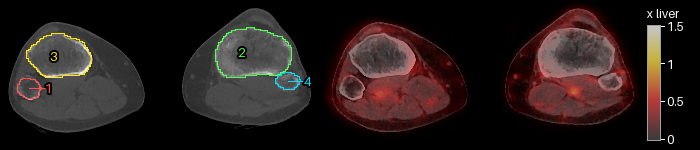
FDG PET/CT, axial slice (bone window); left: CT; right: fused PET/CT.
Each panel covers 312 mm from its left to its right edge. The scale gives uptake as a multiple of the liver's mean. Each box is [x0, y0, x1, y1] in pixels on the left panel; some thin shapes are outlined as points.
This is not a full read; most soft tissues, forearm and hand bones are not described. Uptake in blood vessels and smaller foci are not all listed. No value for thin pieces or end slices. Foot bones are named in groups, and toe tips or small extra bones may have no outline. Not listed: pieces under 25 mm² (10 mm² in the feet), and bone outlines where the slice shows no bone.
Knee region.
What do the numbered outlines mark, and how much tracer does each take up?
1: right fibula, mean uptake 0.1 times the liver's
2: left tibia, mean uptake 0.1 times the liver's
3: right tibia, mean uptake 0.1 times the liver's
4: left fibula, mean uptake 0.1 times the liver's